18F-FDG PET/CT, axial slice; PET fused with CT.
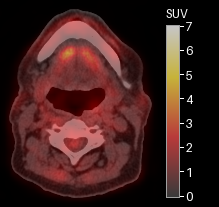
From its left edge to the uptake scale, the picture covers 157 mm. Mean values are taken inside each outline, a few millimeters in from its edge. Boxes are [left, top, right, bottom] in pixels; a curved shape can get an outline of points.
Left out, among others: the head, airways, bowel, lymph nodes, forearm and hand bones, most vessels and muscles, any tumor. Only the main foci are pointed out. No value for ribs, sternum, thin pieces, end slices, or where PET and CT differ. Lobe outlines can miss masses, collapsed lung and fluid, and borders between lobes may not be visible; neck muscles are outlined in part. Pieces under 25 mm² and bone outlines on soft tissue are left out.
Level of the upper cervical spine.
[{"structure": "cervical vertebra", "location": "[47, 120, 103, 164]", "uptake": "SUVmean 1.6"}]
There is a focus of increased uptake at the level of the upper neck, over 4 cm in front of the spine, near the midline (peak SUV 4.2 in this picture), at [62, 48, 73, 59].